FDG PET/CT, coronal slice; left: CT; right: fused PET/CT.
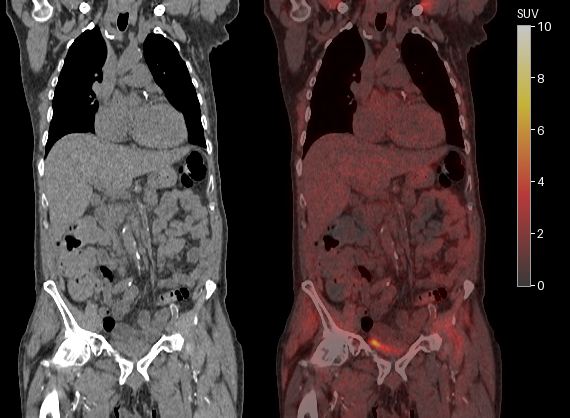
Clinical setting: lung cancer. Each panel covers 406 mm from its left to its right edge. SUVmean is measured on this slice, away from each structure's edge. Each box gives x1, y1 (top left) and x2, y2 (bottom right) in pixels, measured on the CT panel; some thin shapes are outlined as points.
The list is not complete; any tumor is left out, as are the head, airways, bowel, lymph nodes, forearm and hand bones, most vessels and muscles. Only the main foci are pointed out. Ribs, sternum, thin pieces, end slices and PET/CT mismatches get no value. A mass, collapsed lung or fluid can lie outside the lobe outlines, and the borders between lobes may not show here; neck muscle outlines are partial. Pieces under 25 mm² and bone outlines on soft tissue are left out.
The plane lies in the middle of the trunk.
Urinary bladder x1=111 y1=337 x2=139 y2=351: peak SUV 6.5 in this picture. Liver, x1=44 y1=133 x2=186 y2=239, SUVmean 1.4. Left lower lobe: x1=188 y1=129 x2=205 y2=147. The right lower lobe is at x1=45 y1=114 x2=93 y2=155, SUVmean 0.3. Right middle lobe x1=53 y1=90 x2=97 y2=121: SUVmean 0.3. Left upper lobe, x1=144 y1=34 x2=202 y2=130, SUVmean 0.3. Right upper lobe, x1=54 y1=28 x2=106 y2=98, SUVmean 0.3. Pancreas x1=144 y1=187 x2=157 y2=205: SUVmean 1.1. Stomach x1=147 y1=165 x2=177 y2=188: SUVmean 1.6. Left thyroid lobe x1=129 y1=6 x2=136 y2=23: SUVmean 1.3. Right thyroid lobe: x1=111 y1=4 x2=117 y2=21. Myocardium outline 153,101 169,103 176,111 182,114 186,127 186,136 179,145 175,147 151,147 132,138 131,129 133,126 138,135 150,141 169,144 178,140 181,134 178,118 166,108 150,106: SUVmean 1.2. The left atrium is at x1=114 y1=96 x2=123 y2=111 and x1=132 y1=107 x2=145 y2=119. The right atrium is at x1=95 y1=107 x2=126 y2=140, SUVmean 1.2. The left ventricle is at x1=134 y1=107 x2=180 y2=143, SUVmean 1.3. The aorta is at x1=122 y1=221 x2=139 y2=265 and x1=118 y1=49 x2=140 y2=72, SUVmean 1.1. Left iliac artery at x1=165 y1=306 x2=177 y2=323. The right iliac artery is at x1=111 y1=277 x2=131 y2=293 and x1=98 y1=317 x2=100 y2=320, SUVmean 1.4. Left external iliac or femoral vein: x1=165 y1=321 x2=172 y2=333. Right iliac vein: x1=97 y1=322 x2=102 y2=329. The inferior vena cava is at x1=107 y1=202 x2=114 y2=230 and x1=112 y1=234 x2=119 y2=254 and x1=118 y1=266 x2=124 y2=271. Portal and splenic vein: x1=143 y1=197 x2=146 y2=200. Pulmonary artery, x1=120 y1=64 x2=149 y2=85, SUVmean 1.0. Right gluteus medius x1=29 y1=304 x2=45 y2=344: SUVmean 1.2. The right gluteus minimus is at x1=44 y1=294 x2=58 y2=346, SUVmean 2.2. Left iliopsoas, x1=174 y1=294 x2=206 y2=366, SUVmean 1.9. Right iliopsoas, x1=64 y1=300 x2=96 y2=331 and x1=59 y1=371 x2=72 y2=381, SUVmean 1.5. Left hip bone, outline 171,334 180,334 182,337 182,344 179,350 158,351 146,367 147,380 145,380 137,370 137,362 147,355 162,336 170,336, SUVmean 1.1. The left ilium is at x1=205 y1=279 x2=215 y2=299 and x1=195 y1=317 x2=196 y2=323. Right ilium and acetabulum outline 47,279 53,281 55,290 72,315 75,323 87,332 102,336 111,351 103,350 98,355 95,355 91,347 87,346 83,340 65,336 66,326 59,307 53,296 43,288 43,283: SUVmean 1.2. Right pubic bone, x1=115 y1=354 x2=131 y2=383, SUVmean 1.0. Left clavicle at x1=154 y1=6 x2=163 y2=16. The right clavicle is at x1=79 y1=2 x2=88 y2=12. Right femur, x1=51 y1=337 x2=89 y2=368 and x1=39 y1=388 x2=59 y2=417 and x1=43 y1=360 x2=49 y2=366, SUVmean 0.7. Right humerus x1=32 y1=0 x2=52 y2=21: SUVmean 0.7. Right ribs: x1=82 y1=22 x2=93 y2=31 and x1=67 y1=39 x2=72 y2=48 and x1=57 y1=60 x2=62 y2=70 and x1=52 y1=77 x2=56 y2=85 and x1=49 y1=90 x2=53 y2=98 and x1=47 y1=107 x2=52 y2=121 and x1=42 y1=131 x2=47 y2=145 and x1=38 y1=159 x2=42 y2=173 and x1=42 y1=193 x2=47 y2=205. Left ribs: x1=153 y1=28 x2=164 y2=36 and x1=174 y1=43 x2=179 y2=50 and x1=185 y1=62 x2=191 y2=72 and x1=192 y1=79 x2=196 y2=87 and x1=197 y1=94 x2=201 y2=104 and x1=201 y1=116 x2=206 y2=128 and x1=206 y1=141 x2=210 y2=153 and x1=208 y1=176 x2=213 y2=190 and x1=211 y1=206 x2=213 y2=209.
On PET there is increased uptake at x1=112 y1=339 x2=122 y2=346, in or next to the urinary bladder (peak SUV 6.5 in this picture).
A focus of increased uptake lies in the lower neck, left of the midline, next to the left clavicle, at x1=162 y1=0 x2=172 y2=8; peak SUV 3.4 in this picture. A focus of increased uptake lies in the lower neck, right of the midline, next to the right clavicle, at x1=76 y1=0 x2=79 y2=3; peak SUV 2.7 in this picture.